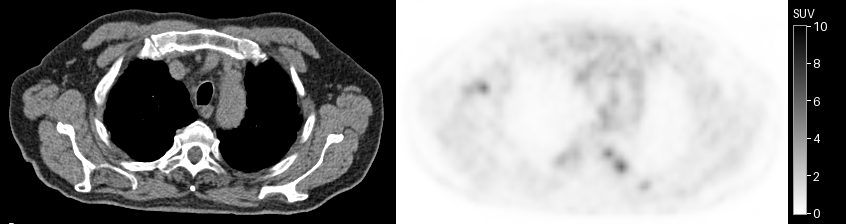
18F-FDG PET/CT, axial slice; left: CT; right: PET, darker meaning more uptake.
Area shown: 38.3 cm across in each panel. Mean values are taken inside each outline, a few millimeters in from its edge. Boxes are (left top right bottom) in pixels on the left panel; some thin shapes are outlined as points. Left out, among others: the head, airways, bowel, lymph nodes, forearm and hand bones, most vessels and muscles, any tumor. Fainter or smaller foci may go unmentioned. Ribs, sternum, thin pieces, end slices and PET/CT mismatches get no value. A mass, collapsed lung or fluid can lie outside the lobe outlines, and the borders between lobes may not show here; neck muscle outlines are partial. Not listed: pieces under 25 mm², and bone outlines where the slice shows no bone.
Thoracic level.
Outlined structures:
Left lower lobe: (222 151 269 172)
Left upper lobe: (217 60 300 164); SUVmean 0.4
Right upper lobe: (105 62 196 161); SUVmean 0.3
Aorta: (217 83 244 125); SUVmean 1.3
Left deep back muscles: (197 171 224 190); SUVmean 0.8
Right deep back muscles: (159 168 189 188); SUVmean 0.8
Left scapula: outline 330,134 340,134 342,139 331,143 325,149 321,162 296,185 297,191 307,196 305,198 291,201 282,191 270,191 259,196 262,187 277,186 280,182 287,184 311,169 319,160
Right scapula: outline 58,123 73,127 76,144 88,160 99,165 111,163 133,179 122,173 115,176 113,168 103,166 101,171 93,168 89,172 88,190 77,190 75,186 84,179 83,167 70,137 58,131
Sternum: (173 30 239 55)
Vertebrae (parts of two levels): (181 122 212 139) and outline 187,143 207,146 207,155 223,168 224,173 204,167 193,175 184,165 162,172 165,162 180,156 182,146
Right ribs: (139 44 153 58) and outline 116,65 119,65 118,70 112,82 103,98 97,102 94,96 97,86 and (96 120 107 144) and outline 175,137 179,139 180,148 160,167 133,170 122,164 146,163 159,159 173,146
Left ribs: (256 54 266 62) and (291 69 303 95) and (302 116 313 142) and (211 140 219 158) and (270 156 295 175)
A focus of increased uptake lies in the chest, left of the midline, next to the spine and the left lower lobe, at (208 148 231 173); peak SUV 5.7 in this picture. There is a focus of increased uptake in the chest, right of the midline, next to a right rib (peak SUV 5.0 in this picture), at (71 81 92 93). A focus of increased uptake lies in the chest, near the midline, next to the spine, at (204 108 212 127); peak SUV 3.2 in this picture. Focal uptake in the chest, near the midline, at (181 62 200 81): peak SUV 3.1 in this picture. At the edge of a vertebra, degenerative change or muscle can take up FDG; infection, inflammation or a tumor can look the same.